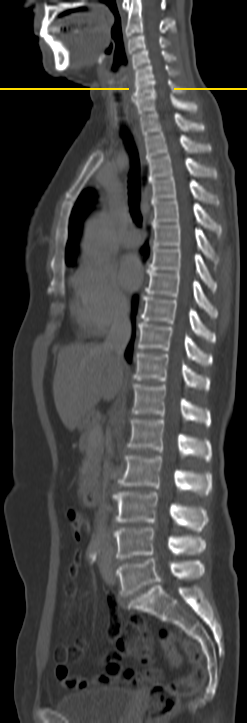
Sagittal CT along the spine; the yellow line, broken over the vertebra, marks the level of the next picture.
The slice is at C6.
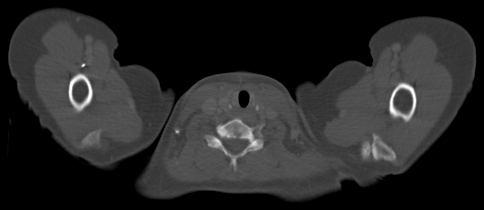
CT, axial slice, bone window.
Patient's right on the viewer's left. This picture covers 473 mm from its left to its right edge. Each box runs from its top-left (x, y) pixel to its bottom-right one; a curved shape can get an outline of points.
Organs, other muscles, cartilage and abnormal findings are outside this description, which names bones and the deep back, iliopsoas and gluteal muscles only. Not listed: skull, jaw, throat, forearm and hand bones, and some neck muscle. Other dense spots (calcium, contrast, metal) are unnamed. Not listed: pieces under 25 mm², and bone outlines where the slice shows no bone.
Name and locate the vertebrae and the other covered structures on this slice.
C6: outline (235, 118) (249, 128) (263, 125) (260, 129) (262, 139) (252, 138) (253, 143) (262, 143) (262, 147) (236, 157) (235, 170) (228, 154) (209, 145) (218, 143) (230, 154) (237, 155) (250, 144) (248, 137) (219, 136) (216, 131) (216, 126) (225, 125). The part of C7 is at (204, 135) to (222, 144) and (253, 140) to (262, 142). Left clavicle at (361, 142) to (370, 157). Left humerus at (389, 82) to (416, 123). Right humerus: (68, 73) to (92, 113). The left scapula is at (371, 135) to (395, 161). The right scapula is at (82, 132) to (99, 146). The left paraspinal muscles (part) are at (243, 155) to (262, 173). Right paraspinal muscles (part): (198, 152) to (223, 171).